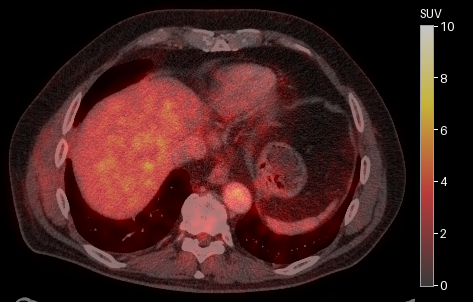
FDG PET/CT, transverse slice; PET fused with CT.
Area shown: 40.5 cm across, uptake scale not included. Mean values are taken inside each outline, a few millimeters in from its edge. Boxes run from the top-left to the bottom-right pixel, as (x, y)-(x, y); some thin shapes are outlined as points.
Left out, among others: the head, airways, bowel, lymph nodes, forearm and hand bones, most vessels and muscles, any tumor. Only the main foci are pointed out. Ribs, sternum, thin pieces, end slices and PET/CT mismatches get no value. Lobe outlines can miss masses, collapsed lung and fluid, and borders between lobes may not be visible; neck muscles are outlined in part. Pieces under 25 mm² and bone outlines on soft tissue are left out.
Level of the lung bases and upper abdomen.
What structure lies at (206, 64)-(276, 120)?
Right ventricle, SUVmean 2.1, below the liver.
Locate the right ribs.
At (63, 93)-(80, 134) and (55, 139)-(66, 166) and (57, 190)-(68, 217) and outline (84, 245) (97, 248) (111, 256) (115, 261) (125, 264) (125, 266) (109, 266) (90, 255).
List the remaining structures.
Right lower lobe: (66, 161)-(191, 254); SUVmean 1.2, well below the liver
Stomach: (252, 142)-(306, 197); SUVmean 1.8, below the liver
Right middle lobe: outline (133, 61) (148, 61) (151, 66) (139, 80) (95, 101) (75, 123) (78, 108) (93, 84) (110, 68); SUVmean 0.6, well below the liver
Sternum: (209, 38)-(232, 50)
Spleen: (267, 216)-(322, 232)
Liver: (72, 76)-(203, 217); SUVmean 3.7
Right deep back muscles: (147, 252)-(194, 275); SUVmean 1.3
Left lower lobe: outline (358, 158) (359, 178) (353, 195) (336, 235) (325, 247) (289, 263) (269, 263) (250, 254) (241, 244) (237, 224) (252, 207) (256, 208) (262, 223) (277, 235) (305, 235) (325, 224) (349, 195); SUVmean 1.2, well below the liver
Aorta: (223, 182)-(251, 212); SUVmean 3.9, similar to the liver
Vertebrae (parts of three levels): (183, 199)-(226, 235) and (183, 241)-(223, 261) and (210, 241)-(222, 244) and (195, 272)-(202, 277)
Left deep back muscles: (206, 256)-(262, 280); SUVmean 1.1
Left ribs: (349, 95)-(362, 130) and (360, 156)-(370, 183) and (346, 199)-(357, 223) and (222, 230)-(231, 245) and (275, 256)-(317, 274)
Inferior vena cava: (169, 136)-(206, 163); SUVmean 2.9, below the liver
Myocardium: (247, 95)-(280, 129)